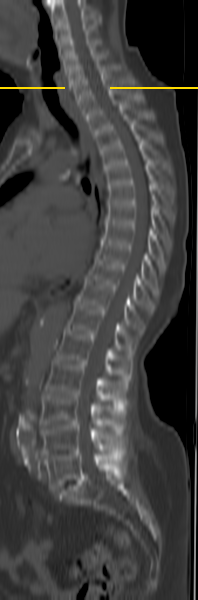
The yellow line on this side view shows where the following axial slice lies.
The slice is at C7.
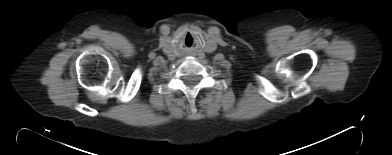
Transverse CT slice, soft-tissue window.
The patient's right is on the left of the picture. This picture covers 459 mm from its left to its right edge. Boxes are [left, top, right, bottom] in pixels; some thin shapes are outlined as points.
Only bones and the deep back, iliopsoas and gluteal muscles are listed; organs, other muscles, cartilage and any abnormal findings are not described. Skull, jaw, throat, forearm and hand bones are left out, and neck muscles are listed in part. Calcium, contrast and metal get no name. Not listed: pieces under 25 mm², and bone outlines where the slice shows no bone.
The C7 vertebra is at outline 189,58 200,64 208,74 212,71 219,72 210,76 211,85 198,90 193,105 181,89 175,88 175,84 181,83 192,88 204,77 201,74 175,76 175,70. Part of T1 at [159, 80, 181, 93] and [212, 80, 226, 88]. Left clavicle at [261, 79, 284, 99]. Right clavicle at [117, 71, 139, 102]. Left humerus: [277, 49, 317, 84]. The right humerus is at [75, 50, 112, 92]. Left scapula: [291, 84, 307, 97]. Right scapula: [96, 79, 124, 97] and [77, 104, 96, 115]. The left deep back muscles are at [198, 92, 219, 113]. Right deep back muscles: [165, 93, 185, 112].